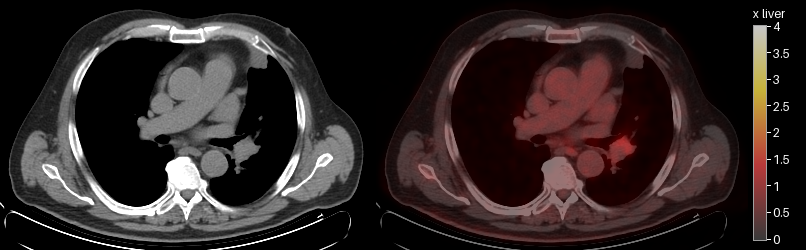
FDG PET/CT, axial view; left: CT; right: fused PET/CT.
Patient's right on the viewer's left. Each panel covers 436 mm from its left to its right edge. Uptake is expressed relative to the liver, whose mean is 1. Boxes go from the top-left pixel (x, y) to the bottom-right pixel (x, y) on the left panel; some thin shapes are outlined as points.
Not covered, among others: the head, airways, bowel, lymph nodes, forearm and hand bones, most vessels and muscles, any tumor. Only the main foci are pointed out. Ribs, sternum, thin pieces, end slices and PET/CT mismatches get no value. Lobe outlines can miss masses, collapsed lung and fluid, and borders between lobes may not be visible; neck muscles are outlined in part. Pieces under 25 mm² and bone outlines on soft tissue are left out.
The slice passes through the chest.
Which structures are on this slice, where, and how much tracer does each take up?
| Structure | Location | Uptake |
|---|---|---|
| left lower lobe | (210, 148) to (289, 203) | mean uptake 0.3 times the liver's |
| right lower lobe | (89, 141) to (172, 205) | mean uptake 0.2 times the liver's |
| left upper lobe | (239, 57) to (296, 154) | mean uptake 0.2 times the liver's |
| right upper lobe | (76, 39) to (181, 159) | mean uptake 0.2 times the liver's |
| aorta | (168, 67) to (200, 99) and (200, 150) to (227, 177) | mean uptake 0.7 times the liver's |
| pulmonary artery | outline (217, 60) (230, 70) (228, 83) (217, 103) (182, 129) (146, 134) (144, 127) (149, 121) (201, 92) (204, 87) (204, 70) (207, 65) and (240, 144) to (252, 157) | mean uptake 0.7 times the liver's |
| left deep back muscles | (190, 206) to (222, 224) | mean uptake 0.3 times the liver's |
| right deep back muscles | (153, 207) to (182, 224) | mean uptake 0.4 times the liver's |
| left scapula | outline (323, 154) (329, 154) (331, 159) (325, 165) (317, 167) (311, 176) (298, 187) (286, 194) (282, 194) (286, 189) (295, 187) (305, 180) (312, 173) (318, 158) | - |
| right scapula | outline (44, 164) (55, 167) (59, 176) (71, 191) (79, 196) (90, 198) (92, 203) (73, 194) (59, 179) (50, 177) (43, 169) | - |
| sternum | (170, 27) to (204, 43) | - |
| vertebrae (parts of two levels) | (171, 159) to (201, 188) and (157, 193) to (185, 213) and (187, 194) to (200, 205) and (182, 206) to (190, 217) | - |
| right ribs | outline (94, 51) (94, 56) (84, 72) (79, 87) (77, 91) (74, 91) (73, 87) (76, 75) (83, 63) and (69, 126) to (81, 159) and outline (169, 184) (173, 189) (171, 196) (151, 215) (117, 212) (105, 204) (94, 191) (94, 186) (118, 204) (140, 208) (159, 199) (168, 190) | - |
| left ribs | (256, 40) to (274, 55) and (297, 97) to (304, 130) and outline (297, 157) (296, 164) (290, 176) (275, 194) (278, 180) (291, 160) and outline (202, 183) (205, 184) (206, 192) (220, 204) (228, 207) (228, 211) (219, 210) (202, 195) (200, 191) | - |